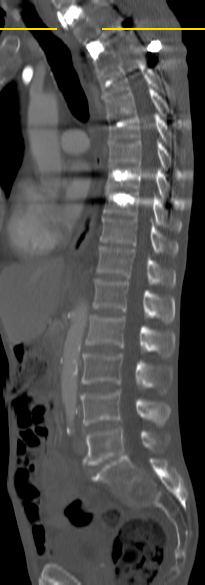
The yellow line on this side view shows where the following axial slice lies.
Level: T2.
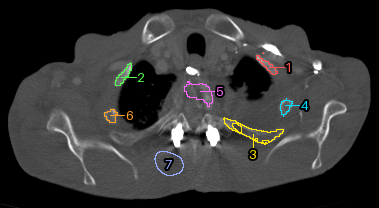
Axial CT, bone window.
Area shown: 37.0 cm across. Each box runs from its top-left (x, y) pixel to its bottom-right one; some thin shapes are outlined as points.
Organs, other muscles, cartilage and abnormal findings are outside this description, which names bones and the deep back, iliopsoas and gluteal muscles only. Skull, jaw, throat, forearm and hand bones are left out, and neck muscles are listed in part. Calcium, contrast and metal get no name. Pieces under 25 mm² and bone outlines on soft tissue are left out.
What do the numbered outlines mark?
1: left rib
2: right rib
3: left rib
4: left rib
5: T2 vertebra
6: right rib
7: right deep back muscles
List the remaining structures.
Left clavicle: (205, 14) to (243, 40)
Right clavicle: (142, 14) to (173, 43)
Left scapula: outline (330, 100) (343, 103) (346, 110) (330, 120) (328, 134) (321, 145) (318, 168) (311, 168) (318, 150) (312, 139) (302, 137) (273, 150) (290, 134) (307, 134) (316, 129) (324, 105)
Right scapula: outline (55, 110) (68, 116) (79, 138) (97, 137) (115, 147) (135, 165) (135, 177) (133, 169) (125, 165) (123, 159) (108, 148) (95, 146) (84, 154) (85, 166) (95, 184) (85, 184) (83, 166) (69, 149) (65, 137) (46, 128)
Left deep back muscles: (204, 153) to (224, 163)
Right rib: outline (171, 110) (172, 116) (162, 128) (157, 132) (158, 130) (153, 128) (134, 142) (119, 143) (110, 136) (112, 132) (130, 134) (144, 131)